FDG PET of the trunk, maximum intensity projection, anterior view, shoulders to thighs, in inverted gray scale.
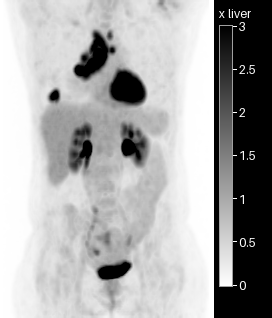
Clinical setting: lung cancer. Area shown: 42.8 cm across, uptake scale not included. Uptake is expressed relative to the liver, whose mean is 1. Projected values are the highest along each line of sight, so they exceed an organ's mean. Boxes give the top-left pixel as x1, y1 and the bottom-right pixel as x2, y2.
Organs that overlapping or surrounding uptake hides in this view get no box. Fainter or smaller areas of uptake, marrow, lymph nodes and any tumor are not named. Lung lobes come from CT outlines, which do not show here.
The heart is at x1=83 y1=62 x2=145 y2=110, peak over 3 x liver, where the scale ends. Liver, x1=40 y1=102 x2=134 y2=190, projected value about 1.1 x the liver's mean. The spleen is at x1=120 y1=107 x2=167 y2=135, projected value about 0.8 x the liver's mean. The left kidney is at x1=115 y1=119 x2=150 y2=175, peak over 3 x liver, where the scale ends. Right kidney, x1=61 y1=119 x2=93 y2=178, peak over 3 x liver, where the scale ends. Urinary bladder, x1=95 y1=259 x2=132 y2=280, peak over 3 x liver, where the scale ends.
An area of increased uptake lies in the chest, near the midline, covering x1=72 y1=29 x2=115 y2=80; peak over 3 x liver, where the scale ends. There is a focus of increased uptake in the chest, right of the midline (peak over 3 x liver, where the scale ends), at x1=47 y1=88 x2=59 y2=100.